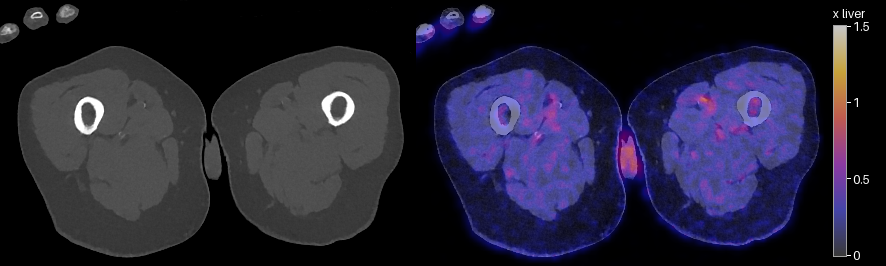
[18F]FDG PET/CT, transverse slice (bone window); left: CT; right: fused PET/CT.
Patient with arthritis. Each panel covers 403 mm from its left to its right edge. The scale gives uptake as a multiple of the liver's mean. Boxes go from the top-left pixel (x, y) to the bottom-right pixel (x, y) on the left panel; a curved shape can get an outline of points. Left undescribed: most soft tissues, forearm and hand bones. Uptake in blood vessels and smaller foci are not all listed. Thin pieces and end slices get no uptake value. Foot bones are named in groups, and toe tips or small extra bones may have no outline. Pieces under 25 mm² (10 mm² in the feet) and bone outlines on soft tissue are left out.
Thigh level.
| Structure | Location | Uptake |
|---|---|---|
| left femur | (321, 89) to (356, 125) | mean uptake 0.3 times the liver's |
| right femur | (73, 95) to (104, 134) | mean uptake 0.3 times the liver's |